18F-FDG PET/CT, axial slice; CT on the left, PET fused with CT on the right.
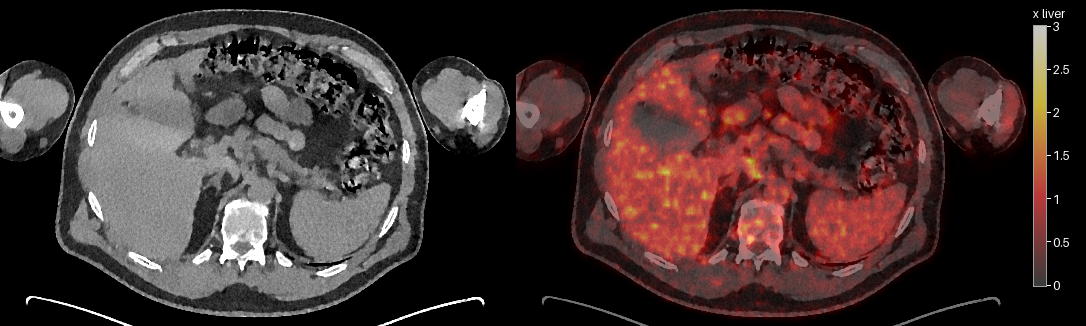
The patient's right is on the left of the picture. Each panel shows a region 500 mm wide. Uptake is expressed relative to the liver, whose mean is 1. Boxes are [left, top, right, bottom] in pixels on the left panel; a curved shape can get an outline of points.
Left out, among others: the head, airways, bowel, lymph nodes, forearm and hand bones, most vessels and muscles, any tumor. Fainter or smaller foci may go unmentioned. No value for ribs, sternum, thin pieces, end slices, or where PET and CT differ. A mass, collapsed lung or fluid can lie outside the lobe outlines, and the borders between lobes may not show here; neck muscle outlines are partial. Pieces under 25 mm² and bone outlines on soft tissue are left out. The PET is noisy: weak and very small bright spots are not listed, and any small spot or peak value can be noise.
The slice passes through the abdomen.
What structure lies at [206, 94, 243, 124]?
Stomach, mean uptake 1.0 times the liver's.
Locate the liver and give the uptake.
At [92, 48, 231, 258] and [230, 165, 237, 175]; here 0.9 times the whole liver's mean.
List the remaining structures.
Inferior vena cava: [209, 161, 232, 173]
Left deep back muscles: [246, 265, 319, 296]; mean uptake 0.3 times the liver's
Aorta: [247, 177, 274, 204]; mean uptake 0.9 times the liver's
Vertebra: [221, 200, 268, 270]; mean uptake 1.0 times the liver's
Right deep back muscles: [161, 263, 236, 293]; mean uptake 0.3 times the liver's
Portal and splenic vein: [202, 144, 225, 155] and [276, 171, 289, 181] and [322, 182, 340, 193]
Left ribs: [403, 140, 408, 162] and [380, 208, 397, 236] and [276, 252, 291, 266] and [318, 263, 347, 276]
Spleen: [290, 184, 390, 261]; mean uptake 0.9 times the liver's
Right ribs: [89, 120, 96, 144] and [89, 192, 102, 219] and [192, 250, 211, 264] and [129, 252, 159, 268]
Right humerus: [0, 99, 23, 127]; mean uptake 0.2 times the liver's
Pancreas: outline 238,125 248,127 258,136 271,137 299,165 310,170 327,170 329,176 321,184 302,183 301,176 287,172 280,164 270,163 254,144 244,149 229,146 224,137 232,136; mean uptake 0.8 times the liver's
Right adrenal gland: [202, 173, 221, 190]
Left humerus: [464, 88, 486, 124]; mean uptake 0.3 times the liver's